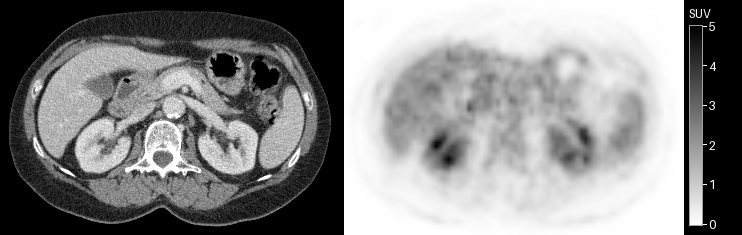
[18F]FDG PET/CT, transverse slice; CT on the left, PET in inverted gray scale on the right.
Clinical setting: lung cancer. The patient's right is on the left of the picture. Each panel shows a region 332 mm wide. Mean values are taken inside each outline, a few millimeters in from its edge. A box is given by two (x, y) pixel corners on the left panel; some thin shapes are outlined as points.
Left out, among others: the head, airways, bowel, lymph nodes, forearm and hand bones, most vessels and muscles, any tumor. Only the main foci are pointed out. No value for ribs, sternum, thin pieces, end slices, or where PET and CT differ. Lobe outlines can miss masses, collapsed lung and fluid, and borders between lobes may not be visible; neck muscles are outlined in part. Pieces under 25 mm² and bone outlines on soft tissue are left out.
Abdominal level.
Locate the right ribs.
At (32, 83)-(40, 96) and (33, 139)-(43, 156) and (61, 168)-(72, 175).
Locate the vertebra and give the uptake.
At (126, 120)-(200, 175); SUVmean 1.7.
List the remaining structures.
Right psoas: (132, 133)-(140, 156)
Left psoas: (186, 134)-(195, 159)
Liver: outline (106, 45) (132, 46) (144, 53) (175, 57) (178, 61) (148, 72) (116, 69) (90, 78) (86, 87) (102, 97) (102, 105) (56, 158) (39, 136) (38, 110) (42, 94) (62, 65) (82, 51); SUVmean 2.0
Left ribs: (304, 94)-(312, 109) and (289, 150)-(299, 165)
Gallbladder: (86, 74)-(114, 98); SUVmean 1.9
Left deep back muscles: (169, 174)-(229, 207); SUVmean 0.6
Aorta: (163, 96)-(185, 116); SUVmean 1.9
Right deep back muscles: (93, 174)-(158, 204); SUVmean 0.6
Portal and splenic vein: (164, 76)-(200, 93)
Right kidney: (75, 119)-(129, 172); SUVmean 2.8
Inferior vena cava: (132, 102)-(154, 119); SUVmean 1.9
Pancreas: outline (173, 66) (189, 66) (200, 71) (232, 112) (216, 112) (209, 107) (199, 95) (201, 85) (189, 76) (169, 75) (163, 80) (168, 88) (165, 93) (155, 98) (136, 98) (136, 90) (144, 77) (157, 77); SUVmean 1.9
Spleen: (260, 86)-(303, 167); SUVmean 1.9
Left kidney: (198, 120)-(257, 173); SUVmean 2.5
Stomach: (207, 51)-(245, 93); SUVmean 1.0
On PET there is increased uptake at (89, 139)-(98, 148) and (100, 154)-(108, 163), in or next to the right kidney (brightest of these: peak SUV 4.9 in this picture).